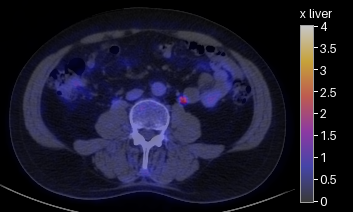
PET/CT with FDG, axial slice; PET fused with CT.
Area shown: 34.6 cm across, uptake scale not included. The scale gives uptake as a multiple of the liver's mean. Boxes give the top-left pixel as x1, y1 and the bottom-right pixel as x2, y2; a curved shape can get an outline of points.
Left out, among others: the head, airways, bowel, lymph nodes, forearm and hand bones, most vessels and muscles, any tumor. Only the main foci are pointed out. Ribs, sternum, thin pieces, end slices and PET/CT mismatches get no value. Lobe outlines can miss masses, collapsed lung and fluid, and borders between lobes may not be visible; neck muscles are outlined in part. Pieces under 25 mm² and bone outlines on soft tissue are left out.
Abdominal level.
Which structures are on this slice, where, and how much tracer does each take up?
| Structure | Location | Uptake |
|---|---|---|
| aorta | x1=151 y1=81 x2=165 y2=94 | - |
| inferior vena cava | x1=127 y1=89 x2=142 y2=100 | - |
| left deep back muscles | x1=151 y1=148 x2=195 y2=183 | mean uptake 0.4 times the liver's |
| right deep back muscles | x1=95 y1=145 x2=140 y2=181 | mean uptake 0.3 times the liver's |
| left psoas | x1=171 y1=105 x2=198 y2=141 | mean uptake 0.3 times the liver's |
| right psoas | x1=98 y1=101 x2=127 y2=136 | mean uptake 0.3 times the liver's |
| vertebra | x1=129 y1=99 x2=168 y2=168 | mean uptake 0.7 times the liver's |